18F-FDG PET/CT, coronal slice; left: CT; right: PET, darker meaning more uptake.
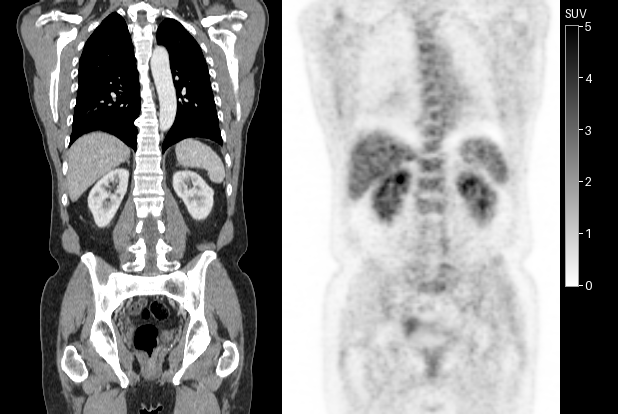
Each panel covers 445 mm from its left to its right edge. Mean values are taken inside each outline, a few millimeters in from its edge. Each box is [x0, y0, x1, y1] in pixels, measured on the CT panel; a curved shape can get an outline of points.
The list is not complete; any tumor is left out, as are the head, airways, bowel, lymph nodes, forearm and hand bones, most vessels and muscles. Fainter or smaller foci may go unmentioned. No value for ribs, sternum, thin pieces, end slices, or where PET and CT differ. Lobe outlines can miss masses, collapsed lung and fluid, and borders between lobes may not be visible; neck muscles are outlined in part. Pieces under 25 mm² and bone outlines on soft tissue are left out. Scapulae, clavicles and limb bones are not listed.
The plane lies in the back part of the trunk.
Anatomy and uptake:
Right adrenal gland: [126, 157, 129, 164]
Left kidney: [172, 170, 212, 218]; SUVmean 3.0, above the liver
Right kidney: [87, 169, 128, 226]; SUVmean 3.2, above the liver
Liver: [67, 133, 129, 201]; SUVmean 2.6
Left lower lobe: [162, 64, 221, 153]; SUVmean 0.6, well below the liver
Right lower lobe: [70, 64, 139, 151]; SUVmean 0.6, well below the liver
Left upper lobe: [157, 19, 207, 70]; SUVmean 0.5, well below the liver
Right upper lobe: [78, 13, 135, 83]; SUVmean 0.4, well below the liver
Spleen: [175, 139, 224, 183]; SUVmean 2.2, below the liver
Aorta: [150, 47, 176, 130]; SUVmean 1.9, below the liver
Left deep back muscles: [150, 0, 160, 5]
Right deep back muscles: [127, 0, 135, 3]
Left gluteus maximus: [224, 403, 227, 409]
Left gluteus medius: [206, 260, 239, 338]; SUVmean 1.1
Right gluteus medius: [59, 262, 88, 346]; SUVmean 0.7
Left gluteus minimus: [206, 309, 217, 334]
Right gluteus minimus: outline 90,300 94,305 94,316 88,336 85,340 76,342 82,332; SUVmean 0.9
Left psoas: [164, 185, 185, 248]; SUVmean 0.8
Left iliacus: [188, 262, 193, 267]
Right psoas: [114, 195, 133, 244]; SUVmean 0.7
Right iliacus: [99, 259, 109, 274]
Left hip bone: outline 207,249 215,253 215,258 211,259 205,268 202,294 202,314 207,326 209,340 198,357 188,363 175,385 172,381 172,375 183,366 185,337 191,317 189,311 185,308 187,274 189,270 195,267 202,253; SUVmean 1.1
Right hip bone: outline 84,253 93,255 97,278 100,283 105,285 108,282 109,275 112,274 110,284 112,299 116,306 111,311 109,319 114,333 114,340 116,341 116,357 118,358 119,368 127,378 125,387 120,385 120,378 115,374 113,367 100,355 90,338 96,314 96,302 89,270 81,259; SUVmean 1.0
Sacrum: [111, 270, 186, 304]; SUVmean 1.6
Vertebrae (parts of 17 levels): [129, 2, 154, 12] and [147, 7, 161, 21] and [127, 9, 135, 20] and [133, 26, 151, 40] and [134, 41, 151, 55] and [136, 54, 149, 66] and [138, 67, 147, 80] and [140, 81, 149, 93] and [141, 94, 153, 106] and [136, 109, 156, 121] and [134, 122, 158, 138] and [136, 139, 159, 154] and [134, 157, 161, 173] and [133, 176, 163, 194] and [134, 197, 163, 216] and [136, 221, 141, 231] and [158, 221, 163, 231] and [129, 238, 145, 254] and [156, 238, 170, 254] and [122, 255, 144, 271] and [157, 255, 179, 269]; SUVmean 2.3
Right ribs: [117, 9, 124, 16] and [89, 22, 97, 31] and [127, 24, 131, 31] and [78, 41, 83, 50] and [73, 58, 77, 65] and [71, 69, 76, 78] and [71, 84, 76, 91] and [70, 99, 75, 108] and [67, 116, 72, 125] and [65, 137, 69, 147] and [63, 163, 66, 173] and [62, 195, 65, 203]
Left ribs: [162, 9, 177, 20] and [180, 21, 195, 33] and [152, 24, 157, 31] and [200, 43, 206, 51] and [207, 58, 212, 65] and [209, 69, 215, 78] and [211, 82, 217, 91] and [214, 97, 220, 104] and [218, 112, 222, 121] and [221, 131, 224, 141] and [225, 155, 229, 166] and [228, 185, 231, 194]
On PET there is increased uptake at [180, 180, 191, 190] and [198, 200, 201, 207], in or next to the left kidney (brightest of these: peak SUV 4.7 in this picture). On PET there is increased uptake at [96, 185, 103, 196], [103, 180, 107, 183] and [112, 174, 122, 184], in or next to the right kidney (highest among them: peak above SUV 5, the top of the scale).